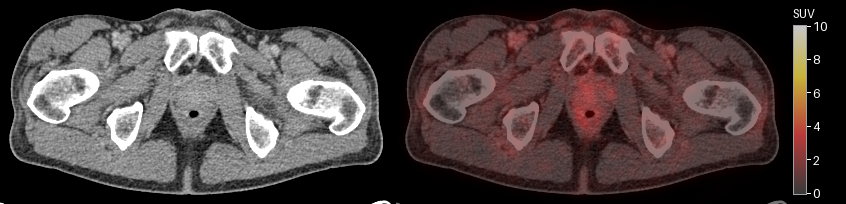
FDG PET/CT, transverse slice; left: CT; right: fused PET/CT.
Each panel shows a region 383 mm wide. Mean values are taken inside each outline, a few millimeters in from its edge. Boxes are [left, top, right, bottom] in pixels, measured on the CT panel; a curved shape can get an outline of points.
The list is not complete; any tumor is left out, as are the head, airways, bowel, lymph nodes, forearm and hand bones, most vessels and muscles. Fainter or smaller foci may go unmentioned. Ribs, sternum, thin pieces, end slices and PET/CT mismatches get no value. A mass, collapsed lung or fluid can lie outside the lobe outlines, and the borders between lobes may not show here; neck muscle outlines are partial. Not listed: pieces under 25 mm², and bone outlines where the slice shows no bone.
The slice passes through the pelvis.
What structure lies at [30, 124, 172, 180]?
Right gluteus maximus, SUVmean 0.7.
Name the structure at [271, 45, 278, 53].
Left femoral artery.
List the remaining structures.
Right femur: [27, 68, 99, 123]; SUVmean 0.5
Left pubic bone: [199, 33, 236, 73]; SUVmean 1.5
Left ischium: [245, 107, 277, 157]; SUVmean 1.1
Right iliopsoas: [76, 37, 109, 63]; SUVmean 0.9
Right femoral vein: [121, 34, 127, 41]
Left gluteus maximus: [204, 134, 361, 181]; SUVmean 0.7
Left femur: [286, 79, 365, 135]; SUVmean 0.6
Right pubic bone: [164, 31, 196, 70]; SUVmean 1.4
Right ischium: [107, 102, 141, 149]; SUVmean 1.0
Left iliopsoas: [282, 48, 316, 73]; SUVmean 0.9